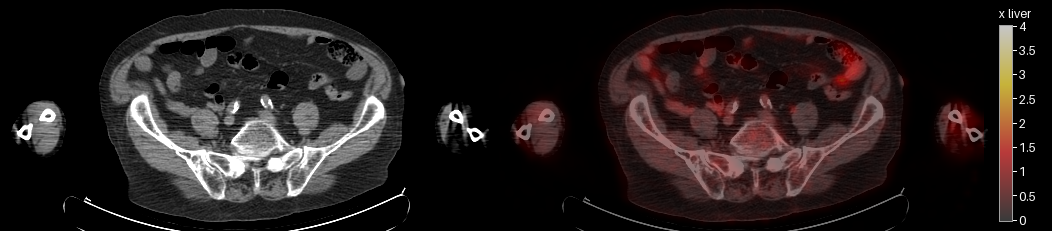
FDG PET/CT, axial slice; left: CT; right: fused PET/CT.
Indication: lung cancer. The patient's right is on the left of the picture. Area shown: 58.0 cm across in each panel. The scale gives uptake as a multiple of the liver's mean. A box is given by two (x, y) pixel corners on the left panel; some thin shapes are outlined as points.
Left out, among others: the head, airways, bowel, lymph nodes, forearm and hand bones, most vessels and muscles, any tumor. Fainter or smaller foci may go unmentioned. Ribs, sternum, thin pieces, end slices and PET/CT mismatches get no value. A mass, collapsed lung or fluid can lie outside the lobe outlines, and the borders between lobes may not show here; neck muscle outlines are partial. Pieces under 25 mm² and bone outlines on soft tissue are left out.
Pelvis.
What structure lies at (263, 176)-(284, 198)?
Left deep back muscles, mean uptake 0.4 times the liver's.
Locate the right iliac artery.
At (227, 101)-(238, 113).
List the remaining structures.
Left gluteus medius: outline (377, 123) (381, 123) (381, 131) (369, 150) (332, 172) (317, 174) (334, 153); mean uptake 0.3 times the liver's
Left psoas: (292, 103)-(318, 133); mean uptake 0.3 times the liver's
Vertebra: (232, 121)-(288, 153) and (271, 168)-(277, 171); mean uptake 0.7 times the liver's
Right iliac vein: (224, 115)-(233, 125)
Right ilium: outline (143, 94) (147, 98) (152, 119) (163, 135) (185, 150) (204, 151) (206, 162) (223, 180) (222, 198) (211, 196) (187, 162) (173, 149) (146, 132) (131, 116) (133, 100); mean uptake 0.4 times the liver's
Left common iliac artery: (261, 95)-(272, 108)
Right gluteus medius: outline (129, 124) (138, 127) (154, 143) (188, 166) (194, 179) (181, 177) (150, 164) (134, 145) (128, 131); mean uptake 0.4 times the liver's
Sacrum: (205, 151)-(255, 175) and (270, 148)-(301, 169) and (255, 173)-(258, 185); mean uptake 0.6 times the liver's
Left gluteus maximus: (308, 176)-(334, 191)
Left ilium: outline (372, 96) (382, 105) (383, 116) (326, 155) (299, 193) (288, 195) (289, 172) (302, 160) (304, 148) (326, 147) (349, 133) (360, 121) (366, 101); mean uptake 0.4 times the liver's
Right iliacus: outline (156, 116) (168, 130) (196, 139) (198, 146) (188, 148) (170, 139) (158, 126); mean uptake 0.4 times the liver's
Right psoas: (192, 109)-(218, 136); mean uptake 0.4 times the liver's
Left iliacus: outline (361, 103) (361, 114) (353, 129) (325, 144) (312, 143) (329, 127) (348, 123); mean uptake 0.3 times the liver's
Left iliac vein: (258, 110)-(275, 123)
Right gluteus maximus: (172, 180)-(201, 199); mean uptake 0.2 times the liver's
Right deep back muscles: (226, 179)-(251, 200); mean uptake 0.3 times the liver's